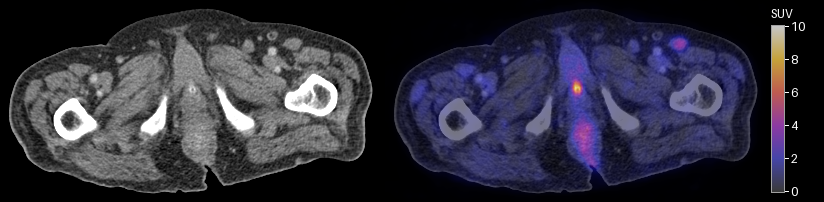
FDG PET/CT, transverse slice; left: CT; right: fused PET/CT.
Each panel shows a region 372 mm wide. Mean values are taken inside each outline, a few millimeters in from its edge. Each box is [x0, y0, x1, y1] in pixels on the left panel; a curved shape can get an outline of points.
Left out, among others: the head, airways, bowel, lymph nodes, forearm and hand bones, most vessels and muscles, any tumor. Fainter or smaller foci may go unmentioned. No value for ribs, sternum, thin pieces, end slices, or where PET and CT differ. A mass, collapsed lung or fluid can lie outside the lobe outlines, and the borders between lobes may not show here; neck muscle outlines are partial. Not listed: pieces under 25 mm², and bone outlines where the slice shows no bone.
Pelvis.
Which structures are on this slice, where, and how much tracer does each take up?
| Structure | Location | Uptake |
|---|---|---|
| left gluteus maximus | [249, 125, 335, 161] | mean SUV 0.8 |
| right gluteus maximus | [72, 148, 157, 178] | mean SUV 1.0 |
| left ischiopubic ramus and ischium | outline 218,86 229,104 252,120 249,129 238,129 227,118 216,92 | mean SUV 0.6 |
| right ischiopubic ramus and ischium | [142, 96, 166, 133] | - |
| left femur | [285, 74, 337, 116] | mean SUV 0.7 |
| right femur | [54, 98, 97, 140] | mean SUV 0.6 |
There is increased uptake outside the named organs at [194, 132, 199, 139] (SUV up to 4.6 here). Uptake is also increased at [187, 80, 196, 93] (SUV up to 8.9 here).